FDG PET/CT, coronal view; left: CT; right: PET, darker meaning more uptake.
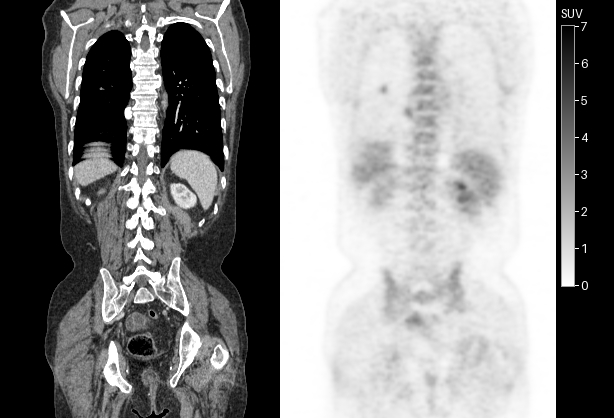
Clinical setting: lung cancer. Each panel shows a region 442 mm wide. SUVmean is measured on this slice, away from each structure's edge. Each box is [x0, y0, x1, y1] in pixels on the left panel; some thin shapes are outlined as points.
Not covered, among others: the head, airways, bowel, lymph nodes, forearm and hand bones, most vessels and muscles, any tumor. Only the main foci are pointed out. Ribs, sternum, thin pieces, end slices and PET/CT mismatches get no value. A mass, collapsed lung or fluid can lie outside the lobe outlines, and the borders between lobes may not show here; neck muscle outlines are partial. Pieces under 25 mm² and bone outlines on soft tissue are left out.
The plane lies in the back part of the trunk.
[{"structure": "left kidney", "location": "[170, 182, 196, 208]", "uptake": "SUVmean 3.2"}, {"structure": "right kidney", "location": "[98, 189, 104, 193]"}, {"structure": "liver", "location": "[74, 156, 116, 185]", "uptake": "SUVmean 2.5"}, {"structure": "left lower lobe", "location": "[161, 52, 223, 170]", "uptake": "SUVmean 0.8"}, {"structure": "right lower lobe", "location": "[72, 62, 131, 165]", "uptake": "SUVmean 0.7"}, {"structure": "left upper lobe", "location": "[161, 21, 216, 90]", "uptake": "SUVmean 0.6"}, {"structure": "right upper lobe", "location": "[81, 30, 129, 85]", "uptake": "SUVmean 0.5"}, {"structure": "spleen", "location": "[170, 150, 217, 209]", "uptake": "SUVmean 2.4"}, {"structure": "aorta", "location": "[161, 94, 168, 108]"}, {"structure": "left deep back muscles", "location": "[147, 221, 179, 262] and [147, 2, 165, 23]", "uptake": "SUVmean 0.8"}, {"structure": "right deep back muscles", "location": "[97, 203, 132, 277] and [121, 6, 141, 29]", "uptake": "SUVmean 0.6"}, {"structure": "left gluteus maximus", "location": "[208, 287, 237, 346] and [210, 381, 223, 410]", "uptake": "SUVmean 0.7"}, {"structure": "right gluteus maximus", "location": "[56, 292, 91, 417]", "uptake": "SUVmean 0.7"}, {"structure": "left gluteus medius", "location": "[180, 262, 211, 321]", "uptake": "SUVmean 0.6"}, {"structure": "right gluteus medius", "location": "[93, 276, 102, 324]", "uptake": "SUVmean 0.7"}, {"structure": "left ilium, acetabulum and ischium", "location": "outline 186,321 191,330 197,335 199,345 190,363 183,369 174,386 171,386 170,379 179,365 179,341 182,327", "uptake": "SUVmean 1.3"}, {"structure": "left ilium", "location": "[167, 257, 188, 315]", "uptake": "SUVmean 2.1"}, {"structure": "right hip bone", "location": "[103, 341, 130, 391]", "uptake": "SUVmean 1.3"}, {"structure": "right ilium", "location": "[100, 268, 116, 321]", "uptake": "SUVmean 2.0"}, {"structure": "sacrum", "location": "[149, 276, 172, 305] and [114, 282, 133, 311] and [134, 287, 153, 301]", "uptake": "SUVmean 1.8"}, {"structure": "left femur", "location": "[211, 344, 227, 368]", "uptake": "SUVmean 0.8"}, {"structure": "left scapula", "location": "outline 223,0 229,0 227,3 227,5 221,13 221,15 220,15 218,17 218,20 217,21 217,25 218,26 219,31 221,34 221,38 222,39 222,45 224,48 224,51 226,54 227,61 229,64 229,69 230,70 230,74 231,75 230,77 232,78 230,79 230,85 231,86 231,90 230,91 227,91 227,86 230,81 230,71 228,68 228,64 227,63 227,60 222,50 222,44 221,43 221,40 220,39 220,35 219,34 219,32 217,30 217,27 215,23 213,21 211,20 209,20 208,18 203,18 200,16 197,16 196,15 197,12 197,13 201,16 207,16 213,19 214,17 215,17 217,15 217,13 219,11 220,6"}, {"structure": "right scapula", "location": "outline 62,10 72,25 81,24 89,19 92,20 79,25 75,29 70,52 66,97 68,56 73,30 64,20 61,13"}, {"structure": "vertebrae (parts of 17 levels)", "location": "[141, 5, 144, 11] and [142, 16, 146, 22] and outline 160,17 163,18 162,25 156,26 154,29 155,31 149,31 146,28 136,31 142,25 155,27 and [126, 21, 129, 26] and [135, 32, 141, 41] and [148, 32, 153, 48] and [134, 49, 155, 63] and [134, 66, 156, 78] and [133, 81, 156, 93] and [131, 96, 156, 110] and [133, 111, 155, 125] and [133, 127, 155, 142] and [132, 144, 138, 155] and [147, 145, 152, 156] and [130, 162, 136, 172] and [147, 163, 152, 173] and outline 132,178 135,179 135,183 139,189 137,203 133,207 134,192 132,190 118,188 128,184 and [142, 179, 153, 196] and [126, 197, 131, 206] and outline 148,197 153,206 160,206 164,213 153,211 150,208 146,214 147,228 143,226 142,218 139,215 135,226 131,228 130,220 137,209 139,207 143,212 148,209 and [149, 217, 153, 228] and [126, 219, 128, 227] and [129, 227, 149, 248] and [150, 241, 153, 248] and [134, 248, 150, 262] and outline 138,266 142,266 147,271 157,273 153,278 151,278 147,273 137,273 128,283 126,283 125,277 132,274", "uptake": "SUVmean 2.3"}, {"structure": "right ribs", "location": "[105, 24, 110, 26] and [126, 34, 132, 40] and [85, 39, 94, 48] and [132, 48, 135, 56] and [79, 58, 84, 66] and [130, 61, 133, 69] and [76, 77, 80, 89] and [74, 96, 78, 110] and [125, 107, 130, 118] and [70, 117, 74, 130] and [130, 126, 132, 131] and [68, 141, 72, 153] and [128, 144, 132, 150] and [68, 167, 71, 180] and [121, 167, 128, 175] and [75, 188, 78, 198] and [85, 199, 89, 204]"}, {"structure": "left ribs", "location": "outline 172,16 188,17 189,19 197,21 201,27 195,23 184,20 175,20 164,23 166,17 and [156, 34, 161, 40] and [206, 39, 213, 50] and [154, 47, 157, 56] and [213, 61, 218, 71] and [216, 79, 222, 91] and [220, 97, 224, 108] and [220, 118, 224, 132] and [223, 146, 227, 158] and [154, 146, 158, 151] and [153, 166, 158, 172] and [222, 177, 224, 187] and [214, 204, 217, 213] and [199, 220, 204, 226]"}]
Increased uptake in or close to the left kidney lies at [178, 184, 183, 188]; peak SUV 4.6 in this picture.